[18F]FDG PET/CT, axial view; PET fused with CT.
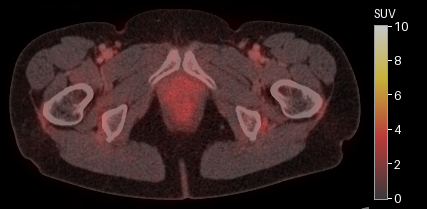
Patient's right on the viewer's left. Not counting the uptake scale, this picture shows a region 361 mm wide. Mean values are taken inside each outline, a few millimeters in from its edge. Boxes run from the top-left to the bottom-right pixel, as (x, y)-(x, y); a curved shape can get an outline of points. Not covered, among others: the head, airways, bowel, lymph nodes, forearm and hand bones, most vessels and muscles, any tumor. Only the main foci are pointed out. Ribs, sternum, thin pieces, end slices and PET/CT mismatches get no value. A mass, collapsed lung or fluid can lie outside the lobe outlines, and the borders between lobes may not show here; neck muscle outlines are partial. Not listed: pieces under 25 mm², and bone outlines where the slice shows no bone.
Pelvic level.
Left gluteus maximus, (202, 124)-(309, 178), SUVmean 0.7. The right gluteus maximus is at (52, 130)-(161, 180), SUVmean 0.7. Left iliopsoas, (266, 62)-(283, 78), SUVmean 0.8. Right iliopsoas, (73, 61)-(97, 81), SUVmean 0.9. The left ischium is at (235, 105)-(260, 140), SUVmean 1.2. Left pubic bone, outline (187, 50) (192, 51) (198, 66) (214, 81) (217, 90) (210, 89) (203, 81) (184, 69) (182, 61), SUVmean 1.4. Right ischium, (102, 105)-(126, 140), SUVmean 1.1. Right pubic bone outline (170, 50) (177, 50) (180, 63) (177, 69) (159, 78) (152, 86) (149, 83) (150, 76) (161, 67): SUVmean 1.3. Left femur (270, 79)-(320, 117): SUVmean 0.8. Right femur (43, 83)-(92, 124): SUVmean 0.8.